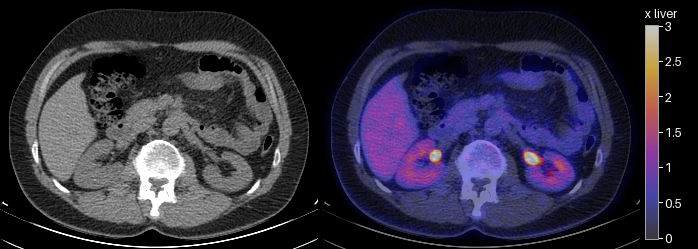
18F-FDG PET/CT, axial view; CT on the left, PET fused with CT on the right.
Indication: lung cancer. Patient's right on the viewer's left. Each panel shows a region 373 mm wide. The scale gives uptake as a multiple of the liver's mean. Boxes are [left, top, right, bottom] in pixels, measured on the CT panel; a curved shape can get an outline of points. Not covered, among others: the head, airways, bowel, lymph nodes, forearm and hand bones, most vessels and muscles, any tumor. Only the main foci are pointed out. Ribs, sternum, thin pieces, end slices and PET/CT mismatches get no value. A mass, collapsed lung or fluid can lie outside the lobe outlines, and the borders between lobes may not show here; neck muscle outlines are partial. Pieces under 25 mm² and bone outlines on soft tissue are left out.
Abdomen.
On this slice:
- Left kidney: [203, 151, 252, 191]; mean uptake 1.1 times the liver's
- Right kidney: [73, 139, 121, 187]; mean uptake 1.3 times the liver's
- Liver: [39, 73, 95, 179]; here 1.0 times the whole liver's mean
- Pancreas: [128, 98, 161, 118]; mean uptake 0.7 times the liver's
- Aorta: [162, 115, 181, 135]; mean uptake 0.6 times the liver's
- Inferior vena cava: [132, 116, 154, 132]
- Left deep back muscles: [162, 195, 224, 225]; mean uptake 0.2 times the liver's
- Right deep back muscles: [82, 192, 148, 222]; mean uptake 0.3 times the liver's
- Left psoas: [183, 158, 195, 185]
- Right psoas: [123, 159, 134, 180]
- Vertebrae (parts of two levels): [138, 140, 182, 201] and [144, 191, 167, 215]; mean uptake 0.7 times the liver's
- Right ribs: [32, 142, 37, 162] and [54, 181, 68, 192]
- Left ribs: [273, 150, 279, 165] and [248, 181, 259, 193]
Increased uptake in or close to the left kidney lies at [201, 151, 218, 164]; peak above 3 times the liver's mean, the top of the scale. Increased uptake in or close to the right kidney lies at [107, 149, 119, 162]; peak above 3 times the liver's mean, the top of the scale.